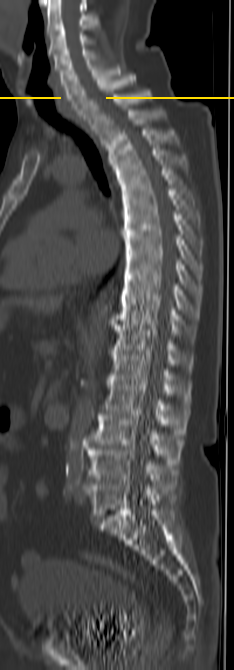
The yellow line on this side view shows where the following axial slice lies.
The slice is at C7.
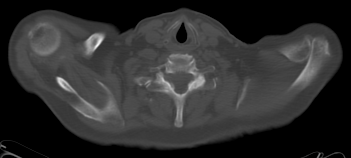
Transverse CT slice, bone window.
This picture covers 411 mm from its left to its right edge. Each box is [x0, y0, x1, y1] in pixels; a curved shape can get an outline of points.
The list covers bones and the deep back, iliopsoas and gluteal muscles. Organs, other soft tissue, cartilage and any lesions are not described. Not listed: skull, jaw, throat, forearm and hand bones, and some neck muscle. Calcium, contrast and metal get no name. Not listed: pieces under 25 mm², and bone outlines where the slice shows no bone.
Structures:
Part of C6: [170, 54, 191, 59]
C7 vertebra: [150, 59, 214, 79]
Part of T1: outline 157,78 167,81 178,94 184,93 189,83 195,79 214,79 215,86 212,89 193,89 185,97 181,112 182,124 178,127 174,124 177,112 174,99 165,92 151,91 146,87 151,80
Right 1st rib: [134, 76, 151, 85]
Left clavicle: [283, 40, 310, 60]
Right clavicle: [79, 33, 103, 55]
Right humerus: [29, 22, 61, 56]
Left scapula: [293, 39, 328, 85]
Right scapula: outline 56,77 63,78 83,99 100,109 106,104 107,94 104,90 108,88 115,101 117,113 108,114 102,120 85,115 73,105 79,99 63,89 57,83
Left deep back muscles: [185, 91, 208, 120]
Right deep back muscles: [149, 94, 172, 120]